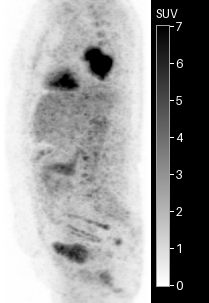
FDG PET of the trunk, maximum intensity projection, seen from the left side, from the shoulders to the upper thighs; darker means more uptake.
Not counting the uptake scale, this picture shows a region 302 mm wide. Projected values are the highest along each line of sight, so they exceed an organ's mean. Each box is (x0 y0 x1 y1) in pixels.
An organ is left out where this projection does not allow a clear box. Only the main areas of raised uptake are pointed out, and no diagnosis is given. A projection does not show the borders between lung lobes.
Visible uptake, head to foot:
- Heart: (39 52 97 93); peak above SUV 7, the top of the scale
- Liver: (31 73 118 150); projected value about SUV 2.9
- Urinary bladder: (50 241 91 266); peak SUV 6.4 in this picture
- Kidney region: (75 109 110 167); peak SUV 5.5 in this picture
An area of increased uptake lies at the level of the chest, covering (79 44 114 81); peak above SUV 7, the top of the scale.
Further areas of uptake project over the abdomen or pelvis at (49 163 74 176) and (97 223 107 230); brightest of these: peak SUV 5.6 in this picture.